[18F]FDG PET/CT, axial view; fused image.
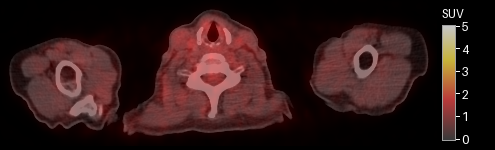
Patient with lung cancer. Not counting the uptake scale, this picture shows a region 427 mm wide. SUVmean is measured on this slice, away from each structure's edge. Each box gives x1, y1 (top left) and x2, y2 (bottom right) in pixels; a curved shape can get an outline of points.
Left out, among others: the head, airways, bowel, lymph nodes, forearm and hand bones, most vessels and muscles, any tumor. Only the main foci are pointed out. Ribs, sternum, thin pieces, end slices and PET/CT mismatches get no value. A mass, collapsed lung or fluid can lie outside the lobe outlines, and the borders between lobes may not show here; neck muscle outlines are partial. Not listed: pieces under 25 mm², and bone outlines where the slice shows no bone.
The slice passes through the lower neck.
| Structure | Location | Uptake |
|---|---|---|
| left deep back muscles (part) | x1=221 y1=90 x2=246 y2=112 | SUVmean about 0.7 |
| right deep back muscles (part) | x1=176 y1=91 x2=205 y2=112 | SUVmean about 0.8 |
| left humerus | x1=354 y1=44 x2=377 y2=77 | SUVmean about 0.4 |
| right humerus | x1=55 y1=60 x2=80 y2=96 | SUVmean about 0.6 |
| right scapula | x1=71 y1=96 x2=96 y2=114 | SUVmean about 0.5 |
| cervical vertebrae (parts of two levels) | x1=203 y1=53 x2=223 y2=60 and outline 201,62 206,65 226,62 229,70 243,67 237,83 218,94 214,117 209,115 212,109 209,94 189,86 189,76 178,73 179,70 194,73 198,69 196,65 | - |